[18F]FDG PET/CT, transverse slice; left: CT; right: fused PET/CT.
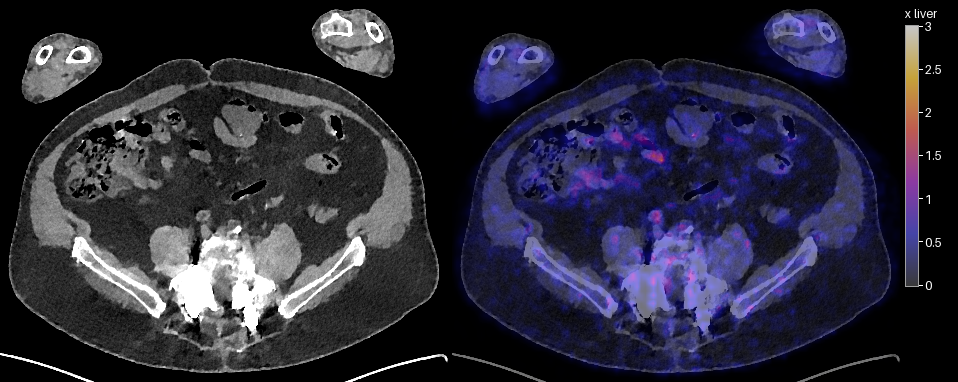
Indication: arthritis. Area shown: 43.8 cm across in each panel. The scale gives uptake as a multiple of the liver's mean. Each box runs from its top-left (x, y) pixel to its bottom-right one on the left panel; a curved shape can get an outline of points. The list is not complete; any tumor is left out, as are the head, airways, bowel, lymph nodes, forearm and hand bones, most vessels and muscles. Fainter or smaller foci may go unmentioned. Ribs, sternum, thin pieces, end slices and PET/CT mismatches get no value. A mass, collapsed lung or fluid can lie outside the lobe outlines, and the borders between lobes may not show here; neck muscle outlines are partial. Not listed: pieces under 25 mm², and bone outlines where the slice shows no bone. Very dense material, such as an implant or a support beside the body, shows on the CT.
Level of the iliac crests.
Left common iliac artery at (228, 220) to (240, 233). Right common iliac artery: (196, 211) to (209, 222). The left common iliac vein is at (216, 226) to (231, 236). Right common iliac vein at (199, 226) to (209, 237). Left deep back muscles, (227, 328) to (258, 345), mean uptake 0.2 times the liver's. Right deep back muscles (181, 321) to (212, 342): mean uptake 0.1 times the liver's. Left gluteus medius at outline (349, 272) (354, 272) (354, 279) (337, 296) (310, 307) (310, 303) (316, 297). Right gluteus medius, outline (85, 274) (95, 275) (126, 292) (140, 304) (140, 313) (133, 313) (102, 296) (85, 282), mean uptake 0.3 times the liver's. Left psoas, (256, 227) to (298, 277), mean uptake 0.4 times the liver's. The left iliopsoas is at (296, 272) to (312, 285). Right psoas, (152, 227) to (191, 271), mean uptake 0.4 times the liver's. The right iliacus is at outline (104, 252) (114, 255) (128, 266) (138, 267) (144, 272) (146, 279) (136, 279) (125, 273) (108, 262). Left ilium outline (355, 236) (361, 236) (365, 245) (361, 264) (349, 268) (315, 293) (291, 318) (283, 318) (279, 313) (282, 300) (330, 271): mean uptake 0.5 times the liver's. The right ilium is at outline (77, 234) (83, 236) (93, 253) (111, 268) (144, 283) (158, 294) (164, 305) (161, 321) (153, 318) (129, 291) (71, 256) (71, 246), mean uptake 0.5 times the liver's. The vertebra is at (170, 240) to (275, 310), mean uptake 0.6 times the liver's.